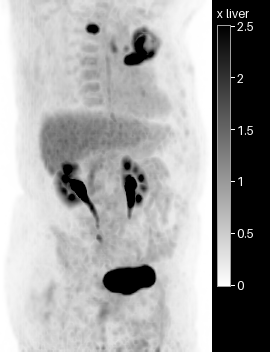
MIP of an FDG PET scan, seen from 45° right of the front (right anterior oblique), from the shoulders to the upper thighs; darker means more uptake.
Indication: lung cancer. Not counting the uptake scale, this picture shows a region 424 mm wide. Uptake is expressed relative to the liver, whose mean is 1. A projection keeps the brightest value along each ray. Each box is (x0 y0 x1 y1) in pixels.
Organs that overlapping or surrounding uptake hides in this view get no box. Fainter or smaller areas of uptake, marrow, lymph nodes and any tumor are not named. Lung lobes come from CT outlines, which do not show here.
Liver (37 110 153 182): projected value about 1.1 x the liver's mean. Left kidney (115 156 157 210): peak above 2.5 times the liver's mean, the top of the scale. The right kidney is at (52 159 91 210), peak above 2.5 times the liver's mean, the top of the scale. Urinary bladder (99 264 157 297): peak above 2.5 times the liver's mean, the top of the scale.
Increased uptake in the left lung field, in or next to the left upper lobe covers (123 26 156 65) (peak above 2.5 times the liver's mean, the top of the scale). There is a focus of increased uptake in the right lung field, in or next to the right upper lobe (peak above 2.5 times the liver's mean, the top of the scale), at (85 22 100 34). A focus of increased uptake lies in the chest, left of the midline, at (110 41 117 52); peak uptake 1.7 times the liver's mean.